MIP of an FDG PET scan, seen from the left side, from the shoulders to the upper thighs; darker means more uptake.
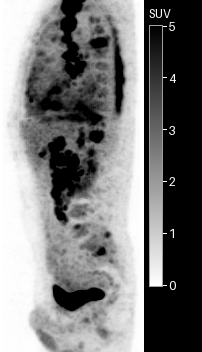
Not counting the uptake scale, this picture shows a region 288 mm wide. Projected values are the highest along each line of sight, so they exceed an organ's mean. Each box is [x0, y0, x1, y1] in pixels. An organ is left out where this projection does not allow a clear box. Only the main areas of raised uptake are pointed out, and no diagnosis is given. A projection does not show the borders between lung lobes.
Urinary bladder, [52, 282, 105, 312], peak above SUV 5, the top of the scale. Kidney region [60, 133, 103, 202]: peak above SUV 5, the top of the scale.
An area of increased uptake lies at the levels from the lower neck down to the chest, covering [49, 0, 84, 44]; peak above SUV 5, the top of the scale. An area of increased uptake lies at the level of the chest, covering [45, 30, 111, 79]; peak above SUV 5, the top of the scale. Increased uptake at the level of the chest covers [110, 25, 123, 114] (peak above SUV 5, the top of the scale). There is a focus of increased uptake at the level of the abdomen (peak above SUV 5, the top of the scale), at [88, 128, 104, 144]. A focus of increased uptake lies at the level of the chest, at [51, 86, 62, 98]; peak above SUV 5, the top of the scale. Focal uptake at the level of the pelvis, at [95, 246, 106, 256]: peak above SUV 5, the top of the scale.
Further areas of uptake project over the abdomen or pelvis at [46, 135, 80, 205], [75, 126, 89, 148], [54, 205, 68, 222], [41, 116, 53, 123] and [38, 148, 47, 157]; highest among them: peak above SUV 5, the top of the scale.